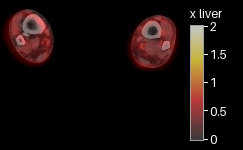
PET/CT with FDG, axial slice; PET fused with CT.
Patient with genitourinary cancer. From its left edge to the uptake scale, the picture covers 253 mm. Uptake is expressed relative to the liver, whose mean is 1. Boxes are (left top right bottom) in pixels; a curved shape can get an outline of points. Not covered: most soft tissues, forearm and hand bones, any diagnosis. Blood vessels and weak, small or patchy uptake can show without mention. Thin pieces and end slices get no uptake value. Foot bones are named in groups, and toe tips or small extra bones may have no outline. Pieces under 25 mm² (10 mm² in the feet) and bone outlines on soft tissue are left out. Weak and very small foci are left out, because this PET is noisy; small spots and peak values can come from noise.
Lower legs.
Left fibula: (162 41 169 49). Right fibula at (16 35 24 44). Left tibia (142 21 161 38): about 0.1 x liver. Right tibia (22 14 44 35): about 0.2 x liver.